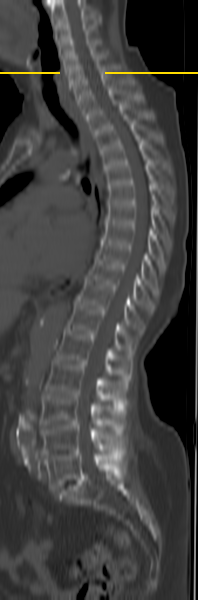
The yellow line on this side view shows where the following axial slice lies.
The line runs through the body of C6.
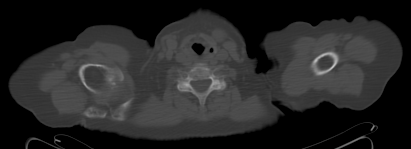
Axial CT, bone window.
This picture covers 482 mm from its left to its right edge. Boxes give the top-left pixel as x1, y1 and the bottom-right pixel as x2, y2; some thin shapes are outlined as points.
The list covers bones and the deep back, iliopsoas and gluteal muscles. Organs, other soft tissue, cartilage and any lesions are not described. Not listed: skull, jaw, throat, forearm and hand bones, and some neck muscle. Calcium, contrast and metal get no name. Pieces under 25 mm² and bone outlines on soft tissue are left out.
[{"structure": "C6", "location": "x1=177 y1=66 x2=225 y2=107"}, {"structure": "right clavicle", "location": "x1=114 y1=103 x2=127 y2=118"}, {"structure": "left humerus", "location": "x1=311 y1=51 x2=338 y2=75"}, {"structure": "right humerus", "location": "x1=79 y1=63 x2=121 y2=93"}, {"structure": "right scapula", "location": "x1=86 y1=107 x2=105 y2=116"}, {"structure": "left paraspinal muscles (part)", "location": "x1=208 y1=96 x2=227 y2=113"}, {"structure": "right paraspinal muscles (part)", "location": "x1=173 y1=95 x2=193 y2=114"}]